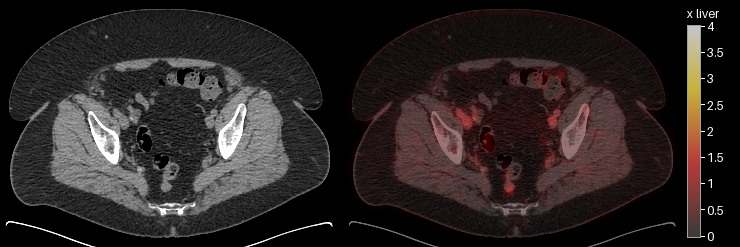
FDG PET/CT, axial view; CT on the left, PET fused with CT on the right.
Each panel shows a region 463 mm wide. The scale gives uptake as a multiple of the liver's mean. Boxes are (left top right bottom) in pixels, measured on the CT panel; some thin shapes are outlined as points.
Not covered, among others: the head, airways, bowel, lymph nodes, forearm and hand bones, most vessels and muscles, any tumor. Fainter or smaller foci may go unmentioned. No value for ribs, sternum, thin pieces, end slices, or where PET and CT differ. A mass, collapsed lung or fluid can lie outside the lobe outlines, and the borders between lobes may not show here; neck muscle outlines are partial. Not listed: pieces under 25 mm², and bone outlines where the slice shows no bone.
Pelvis.
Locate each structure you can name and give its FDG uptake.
[{"structure": "left external iliac artery", "location": "(211 109 217 116)"}, {"structure": "right external iliac artery", "location": "(114 109 120 117)"}, {"structure": "left external iliac vein", "location": "(206 115 213 128)"}, {"structure": "right external iliac vein", "location": "(119 116 128 129)"}, {"structure": "left gluteus maximus", "location": "outline 278,153 286,161 285,171 280,175 209,208 198,207 198,203 207,191 223,178 261,163", "uptake": "about 0.3 x liver"}, {"structure": "right gluteus maximus", "location": "outline 55,153 59,153 74,165 82,166 99,175 121,180 144,203 147,210 144,212 135,210 103,195 62,181 53,172 52,161", "uptake": "about 0.3 x liver"}, {"structure": "left gluteus medius", "location": "(234 100 278 165)", "uptake": "about 0.3 x liver"}, {"structure": "right gluteus medius", "location": "(54 114 86 163)", "uptake": "about 0.3 x liver"}, {"structure": "left gluteus minimus", "location": "(237 101 257 150)", "uptake": "about 0.3 x liver"}, {"structure": "right gluteus minimus", "location": "outline 75,111 80,112 89,137 102,158 89,152 78,137 73,126", "uptake": "about 0.3 x liver"}, {"structure": "left iliopsoas muscle", "location": "outline 242,89 246,96 235,107 229,120 219,129 214,127 214,117 226,101", "uptake": "about 0.3 x liver"}, {"structure": "right iliopsoas muscle", "location": "(83 100 118 131)", "uptake": "about 0.3 x liver"}, {"structure": "left iliac bone", "location": "(219 104 245 158)", "uptake": "about 0.4 x liver"}, {"structure": "right iliac bone", "location": "(88 111 119 163)", "uptake": "about 0.4 x liver"}, {"structure": "sacrum", "location": "(149 202 195 215)", "uptake": "about 0.2 x liver"}]